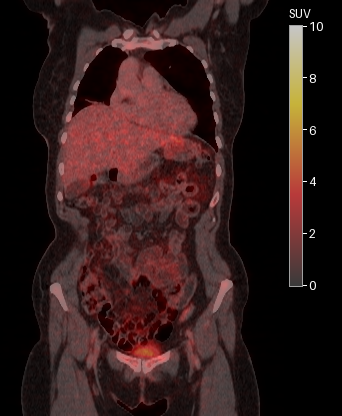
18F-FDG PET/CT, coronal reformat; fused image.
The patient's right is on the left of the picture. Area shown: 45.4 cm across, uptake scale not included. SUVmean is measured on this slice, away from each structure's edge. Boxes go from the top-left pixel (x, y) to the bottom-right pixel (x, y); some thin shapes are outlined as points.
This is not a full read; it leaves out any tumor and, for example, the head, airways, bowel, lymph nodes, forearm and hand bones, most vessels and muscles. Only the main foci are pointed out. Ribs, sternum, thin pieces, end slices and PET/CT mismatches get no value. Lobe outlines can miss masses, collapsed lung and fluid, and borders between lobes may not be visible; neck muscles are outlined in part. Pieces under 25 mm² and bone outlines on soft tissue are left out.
The plane lies in the front part of the trunk.
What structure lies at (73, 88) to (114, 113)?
Right middle lobe, SUVmean about 0.5, well below the liver.
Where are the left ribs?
At (162, 39) to (174, 46) and (186, 47) to (191, 51) and (201, 60) to (205, 66) and (206, 75) to (212, 81) and (209, 92) to (214, 100) and (213, 112) to (217, 123) and (215, 137) to (219, 147) and (216, 165) to (219, 175) and (211, 193) to (218, 205).
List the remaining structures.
Main pulmonary artery: (141, 67) to (161, 95); SUVmean about 1.6, below the liver
Aorta: (117, 58) to (144, 104); SUVmean about 1.8, below the liver
Right ilium: outline (53, 283) (58, 283) (60, 287) (64, 304) (66, 305) (66, 310) (63, 308) (58, 298) (49, 289); SUVmean about 1.3
Liver: (64, 105) to (175, 186); SUVmean about 2.2
Right femoral artery: (87, 352) to (91, 366)
Left clavicle: (153, 30) to (158, 38)
Myocardium: outline (161, 92) (176, 92) (185, 97) (190, 103) (196, 116) (196, 123) (186, 134) (167, 132) (152, 117) (148, 107) (152, 97); SUVmean about 1.7, below the liver
Stomach: (117, 154) to (160, 183) and (162, 139) to (196, 160); SUVmean about 1.9; within 1 cm of its outline or inside it: peak SUV 4.1 in this picture
Right iliopsoas: (68, 307) to (91, 359); SUVmean about 0.8
Right ribs: (112, 39) to (117, 46) and (95, 49) to (102, 55) and (84, 64) to (87, 70) and (73, 81) to (79, 89) and (70, 96) to (74, 104) and (65, 112) to (70, 121) and (61, 133) to (66, 143) and (59, 163) to (63, 173) and (57, 191) to (61, 200)
Left gluteus minimus: (220, 298) to (227, 308)
Right clavicle: (123, 30) to (132, 38)
Gallbladder: (65, 178) to (88, 198); SUVmean about 1.4, below the liver
Left external iliac or femoral vein: (185, 339) to (193, 364)
Left pubic bone: (142, 352) to (168, 372); SUVmean about 2.5
Left femoral artery: (194, 354) to (199, 366)
Left iliopsoas: (194, 294) to (216, 357); SUVmean about 0.8
Left lower lobe: (201, 133) to (216, 151)
Left ventricle: (162, 97) to (191, 130); SUVmean about 1.7, below the liver
Portal and splenic vein: (110, 148) to (116, 151)
Left ilium: outline (224, 279) (228, 279) (231, 286) (224, 292) (221, 301) (213, 312) (220, 289) (220, 283); SUVmean about 1.7
Right ventricle: (131, 107) to (163, 130); SUVmean about 2.0, similar to the liver
Right pubic bone: (117, 352) to (140, 372); SUVmean about 2.4
Right atrium: (110, 88) to (133, 117); SUVmean about 1.8, below the liver
Left upper lobe: (145, 47) to (214, 136); SUVmean about 0.4, well below the liver
Right external iliac or femoral artery: (92, 330) to (97, 336)
Sternum: (126, 37) to (157, 50)
Right gluteus minimus: (56, 300) to (58, 308)
Right upper lobe: (78, 47) to (126, 89); SUVmean about 0.4, well below the liver
Urinary bladder: (134, 347) to (158, 359); peak SUV 5.1 in this picture
Left external iliac or femoral artery: (186, 330) to (193, 340)
Right external iliac or femoral vein: (93, 337) to (99, 361)